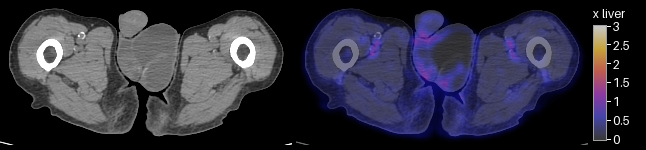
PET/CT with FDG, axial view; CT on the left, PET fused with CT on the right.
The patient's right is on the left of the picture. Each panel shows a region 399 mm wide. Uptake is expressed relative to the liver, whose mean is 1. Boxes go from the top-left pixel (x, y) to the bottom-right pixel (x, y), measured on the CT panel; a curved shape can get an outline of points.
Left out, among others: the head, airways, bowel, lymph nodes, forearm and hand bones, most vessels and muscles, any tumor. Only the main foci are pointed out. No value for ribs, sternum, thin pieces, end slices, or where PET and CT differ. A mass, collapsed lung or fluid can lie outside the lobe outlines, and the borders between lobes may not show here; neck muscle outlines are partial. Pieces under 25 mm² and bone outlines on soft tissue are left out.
Upper thighs.
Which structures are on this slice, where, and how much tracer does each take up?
[{"structure": "left gluteus maximus", "location": "(184, 77) to (242, 121)", "uptake": "mean uptake 0.3 times the liver's"}, {"structure": "right gluteus maximus", "location": "(49, 79) to (101, 120)", "uptake": "mean uptake 0.2 times the liver's"}, {"structure": "left femur", "location": "(230, 36) to (255, 68)", "uptake": "mean uptake 0.2 times the liver's"}, {"structure": "right femur", "location": "(36, 38) to (62, 71)", "uptake": "mean uptake 0.2 times the liver's"}]